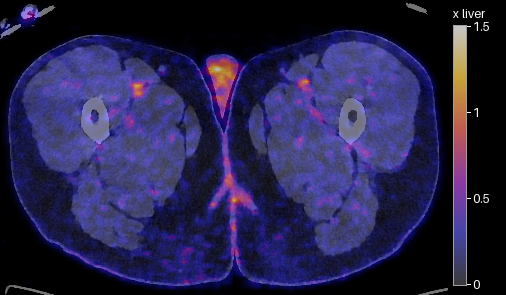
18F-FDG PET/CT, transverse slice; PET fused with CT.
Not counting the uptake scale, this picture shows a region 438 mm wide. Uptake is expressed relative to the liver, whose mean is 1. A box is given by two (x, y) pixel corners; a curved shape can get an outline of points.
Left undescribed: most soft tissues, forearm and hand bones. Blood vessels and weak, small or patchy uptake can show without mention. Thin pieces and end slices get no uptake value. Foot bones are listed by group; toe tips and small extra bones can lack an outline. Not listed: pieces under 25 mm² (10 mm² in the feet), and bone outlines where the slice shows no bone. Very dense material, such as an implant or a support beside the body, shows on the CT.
The slice passes through the thighs.
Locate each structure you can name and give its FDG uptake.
Structures:
Left gluteus maximus: (328, 192)-(371, 248); mean uptake 0.2 times the liver's
Right gluteus maximus: (81, 192)-(134, 243); mean uptake 0.2 times the liver's
Left femur: (339, 96)-(366, 142); mean uptake 0.1 times the liver's
Right femur: (80, 96)-(109, 142); mean uptake 0.1 times the liver's
There is a focus of increased uptake between the thighs (peak above 1.5 times the liver's mean, the top of the scale), at (207, 60)-(234, 87).